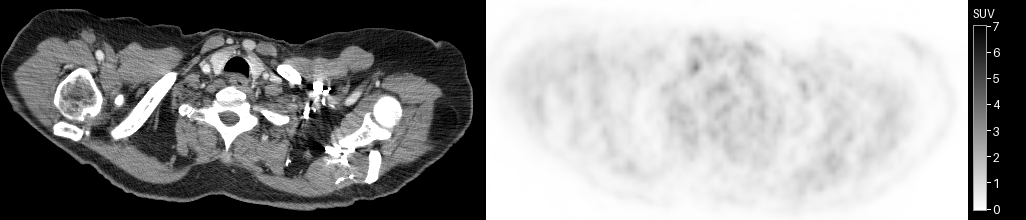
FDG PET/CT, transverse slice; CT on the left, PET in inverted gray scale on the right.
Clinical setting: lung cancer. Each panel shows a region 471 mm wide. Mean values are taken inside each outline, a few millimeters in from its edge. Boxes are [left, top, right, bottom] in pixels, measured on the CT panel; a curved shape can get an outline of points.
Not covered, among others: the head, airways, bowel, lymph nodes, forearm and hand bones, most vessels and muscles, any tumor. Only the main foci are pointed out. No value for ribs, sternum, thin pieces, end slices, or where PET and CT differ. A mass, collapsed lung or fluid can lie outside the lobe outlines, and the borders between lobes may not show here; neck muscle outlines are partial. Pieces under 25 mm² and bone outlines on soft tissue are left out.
Level of the thoracic inlet.
Left thyroid lobe, [248, 56, 263, 78], SUVmean about 1.6. The right thyroid lobe is at [211, 51, 235, 74], SUVmean about 1.4. The left deep back muscles are at [234, 134, 262, 164], SUVmean about 1.2. Right deep back muscles [191, 125, 217, 156]: SUVmean about 1.3. The left clavicle is at [276, 64, 300, 83], SUVmean about 0.5. The right clavicle is at outline 172,71 177,72 176,79 143,122 133,132 114,137 111,134 114,128 163,76, SUVmean about 0.6. The left humerus is at [370, 96, 401, 129], SUVmean about 0.6. The right humerus is at [54, 68, 101, 123], SUVmean about 0.8. Left scapula outline 368,112 378,125 391,130 388,137 371,145 380,155 377,176 371,182 365,181 368,170 366,148 356,148 347,158 347,165 335,162 339,140 357,130: SUVmean about 1.0. Right scapula, [54, 119, 82, 140] and [116, 95, 124, 107], SUVmean about 0.4. Vertebrae (parts of two levels), [217, 86, 245, 99] and outline 215,102 227,108 216,113 224,126 234,126 240,121 240,116 229,108 243,103 248,103 248,113 256,117 256,124 238,133 228,147 211,122 189,119 188,116 195,108 213,108, SUVmean about 1.3. The right rib is at [178, 105, 192, 115]. The left rib is at [260, 109, 289, 124].